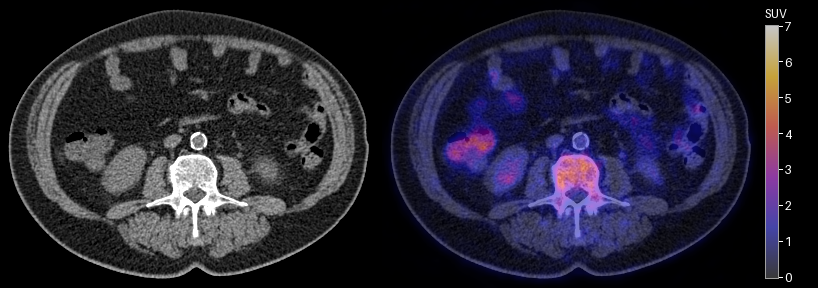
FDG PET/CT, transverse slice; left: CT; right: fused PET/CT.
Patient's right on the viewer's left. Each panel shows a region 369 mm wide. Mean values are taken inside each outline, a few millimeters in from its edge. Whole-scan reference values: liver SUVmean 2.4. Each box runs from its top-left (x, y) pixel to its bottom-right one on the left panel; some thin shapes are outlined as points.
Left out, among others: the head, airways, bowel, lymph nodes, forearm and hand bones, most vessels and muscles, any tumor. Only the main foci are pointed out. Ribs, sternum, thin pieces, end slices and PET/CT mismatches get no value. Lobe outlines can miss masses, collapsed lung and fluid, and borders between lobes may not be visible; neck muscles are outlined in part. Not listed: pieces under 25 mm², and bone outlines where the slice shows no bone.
Abdominal level.
Left kidney at (256, 159) to (277, 177). Right kidney: (104, 145) to (146, 191). Aorta, (190, 132) to (206, 149), mean SUV 1.4, below the liver. IVC: (164, 135) to (181, 148). Left paraspinal muscles (201, 207) to (264, 254): mean SUV 0.8. Right paraspinal muscles (122, 210) to (190, 254): mean SUV 0.7. Left psoas muscle (221, 156) to (247, 195): mean SUV 0.6. Right psoas muscle (144, 158) to (166, 197): mean SUV 1.0. Vertebra outline (190, 155) (209, 158) (215, 167) (216, 191) (246, 204) (225, 201) (214, 206) (213, 212) (207, 204) (199, 204) (195, 237) (190, 204) (184, 205) (178, 217) (169, 203) (147, 206) (173, 192) (171, 165) (177, 158): mean SUV 3.4.